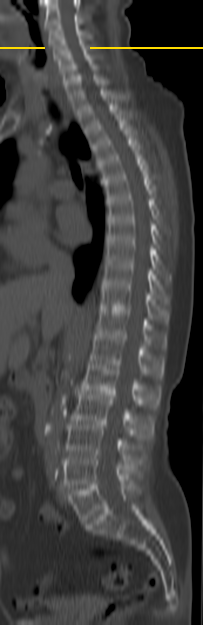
Sagittal CT along the spine; the yellow line, broken over the vertebra, marks the level of the next picture.
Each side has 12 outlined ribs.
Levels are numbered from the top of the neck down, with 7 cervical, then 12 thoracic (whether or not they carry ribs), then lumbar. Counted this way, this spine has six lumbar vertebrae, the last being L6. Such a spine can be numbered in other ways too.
The line crosses the C4 vertebral body.
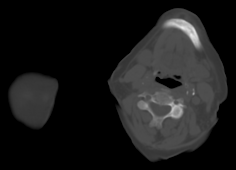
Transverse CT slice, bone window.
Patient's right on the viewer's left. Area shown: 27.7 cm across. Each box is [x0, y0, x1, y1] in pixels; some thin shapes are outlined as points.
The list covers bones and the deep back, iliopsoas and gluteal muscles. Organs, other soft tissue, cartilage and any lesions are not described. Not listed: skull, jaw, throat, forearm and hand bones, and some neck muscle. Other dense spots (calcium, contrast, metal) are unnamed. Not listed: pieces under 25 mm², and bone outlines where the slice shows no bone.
Anatomy:
- C4 vertebra: outline 145,91 148,94 165,93 173,99 182,98 185,107 181,115 165,117 160,127 151,126 153,115 145,108 148,107 155,116 163,117 171,107 151,101 148,94 145,95 146,98 138,95
- Part of C5: [137, 101, 148, 108]